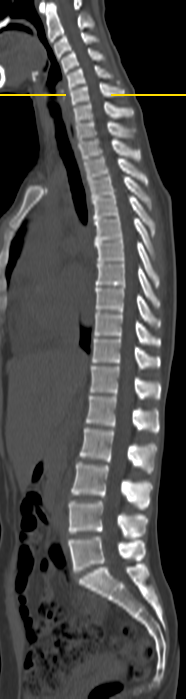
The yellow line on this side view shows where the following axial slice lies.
Level: C6.
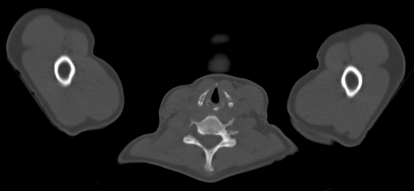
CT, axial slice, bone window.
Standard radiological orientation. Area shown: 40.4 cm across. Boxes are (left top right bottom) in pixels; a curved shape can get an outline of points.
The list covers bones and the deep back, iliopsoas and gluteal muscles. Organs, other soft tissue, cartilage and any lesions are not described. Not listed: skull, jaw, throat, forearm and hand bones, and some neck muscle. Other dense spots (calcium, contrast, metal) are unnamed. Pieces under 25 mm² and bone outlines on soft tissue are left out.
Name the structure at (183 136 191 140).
Part of C7.
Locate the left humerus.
At (341 65 362 98).
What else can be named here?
C6 vertebra: outline 208,116 214,116 225,125 233,119 225,130 228,133 237,131 230,136 236,142 233,146 219,147 214,151 211,156 213,170 205,169 206,156 201,147 183,141 194,139 206,150 216,147 223,140 221,135 202,135 194,124 189,126 191,121 201,122
Left deep back muscles (part): (216 149 235 167)
Right humerus: (54 55 75 87)
Right deep back muscles (part): (179 148 201 164)